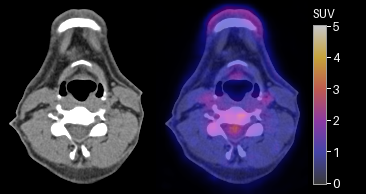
[18F]FDG PET/CT, transverse slice; CT on the left, PET fused with CT on the right.
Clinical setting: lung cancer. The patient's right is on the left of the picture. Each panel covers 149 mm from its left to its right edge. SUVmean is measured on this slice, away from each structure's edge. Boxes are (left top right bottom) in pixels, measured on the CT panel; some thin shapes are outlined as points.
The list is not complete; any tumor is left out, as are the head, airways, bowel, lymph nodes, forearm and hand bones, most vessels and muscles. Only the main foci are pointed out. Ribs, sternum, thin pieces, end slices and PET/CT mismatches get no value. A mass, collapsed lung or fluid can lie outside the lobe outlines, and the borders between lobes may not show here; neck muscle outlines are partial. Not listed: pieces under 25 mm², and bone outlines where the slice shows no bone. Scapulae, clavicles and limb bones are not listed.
Level of the middle cervical spine.
[{"structure": "left deep back muscles (part)", "location": "(93 148 99 155)"}, {"structure": "cervical vertebrae (parts of two levels)", "location": "outline 57,105 64,111 84,108 96,113 104,109 104,119 94,115 89,124 68,121 63,125 70,138 64,133 54,135 51,126 59,122 48,114 55,116 59,122 64,118 and (93 123 106 128) and (90 128 106 135) and (82 145 89 156) and (70 146 76 158)", "uptake": "SUVmean 2.2"}]